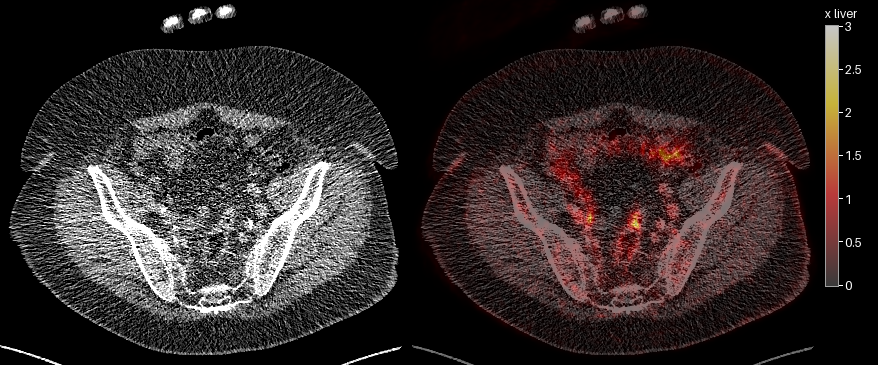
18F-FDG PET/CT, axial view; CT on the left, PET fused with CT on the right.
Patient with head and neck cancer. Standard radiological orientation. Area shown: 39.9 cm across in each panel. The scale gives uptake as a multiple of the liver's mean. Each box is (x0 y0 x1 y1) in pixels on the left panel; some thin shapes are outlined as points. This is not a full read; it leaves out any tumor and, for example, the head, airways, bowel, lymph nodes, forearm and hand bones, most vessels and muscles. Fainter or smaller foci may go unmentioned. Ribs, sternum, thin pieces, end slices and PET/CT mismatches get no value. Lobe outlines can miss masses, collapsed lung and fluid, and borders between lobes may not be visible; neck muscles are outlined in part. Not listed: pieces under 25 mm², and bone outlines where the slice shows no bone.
Pelvic level.
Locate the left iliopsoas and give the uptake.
At (267 155 320 211); mean uptake 0.2 times the liver's.
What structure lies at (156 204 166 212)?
Right iliac artery.
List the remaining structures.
Left ilium: outline 320,162 329,166 323,175 317,207 297,227 280,270 268,290 261,292 256,279 259,243 273,221 291,206 310,170; mean uptake 0.4 times the liver's
Right iliopsoas: (103 167 153 218); mean uptake 0.1 times the liver's
Sacrum: outline 163,243 185,271 183,282 191,292 221,285 232,289 239,286 247,276 245,270 250,255 258,245 255,262 258,292 249,302 239,302 217,313 200,312 182,305 171,295 172,273 162,249; mean uptake 0.2 times the liver's
Right ilium: outline 91,165 97,166 108,178 125,211 160,241 170,276 169,289 163,296 150,286 128,238 104,215 88,169; mean uptake 0.3 times the liver's
Right iliac vein: (162 210 175 223)
Right gluteus maximus: outline 74,256 93,259 143,292 161,299 172,309 172,317 162,317 140,308 100,285 83,274; mean uptake 0.2 times the liver's
Left gluteus minimus: (304 168 350 229); mean uptake 0.2 times the liver's
Left iliac vein: (254 201 267 217)
Right gluteus medius: outline 66,182 75,185 79,208 90,228 132,258 136,266 133,271 123,271 104,258 73,255 63,245 57,234 54,207 57,190; mean uptake 0.2 times the liver's
Left gluteus maximus: outline 342,246 355,249 354,260 346,268 308,289 283,308 261,311 262,304 296,273; mean uptake 0.2 times the liver's
Left iliac artery: (248 184 261 195)
Right gluteus minimus: outline 79,175 89,178 99,209 113,228 124,236 126,246 102,234 86,218 77,197 76,178; mean uptake 0.2 times the liver's
Left gluteus medius: outline 353,173 360,176 366,195 366,220 360,234 334,248 316,252 296,265 293,259 311,232 341,208 342,189; mean uptake 0.2 times the liver's